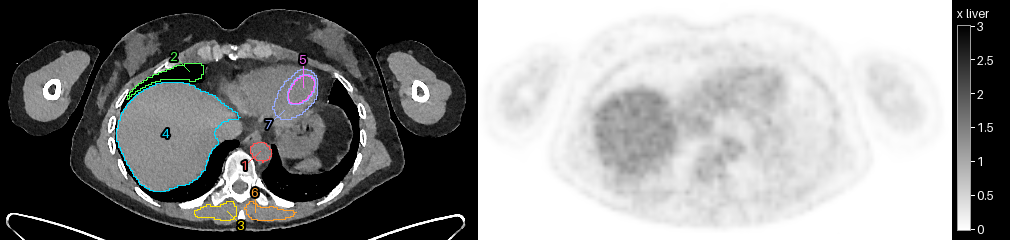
FDG PET/CT, axial view; left: CT; right: PET, darker meaning more uptake.
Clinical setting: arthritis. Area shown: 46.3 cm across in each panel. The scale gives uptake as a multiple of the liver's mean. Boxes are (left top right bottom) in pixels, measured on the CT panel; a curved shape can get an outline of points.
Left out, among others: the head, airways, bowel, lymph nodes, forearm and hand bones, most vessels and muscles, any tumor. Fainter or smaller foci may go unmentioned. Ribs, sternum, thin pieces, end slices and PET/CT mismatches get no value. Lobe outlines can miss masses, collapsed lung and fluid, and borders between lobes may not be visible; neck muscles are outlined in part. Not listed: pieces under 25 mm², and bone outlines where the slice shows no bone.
Lower chest and upper abdomen.
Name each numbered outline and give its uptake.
1: aorta, mean uptake 0.8 times the liver's
2: right middle lobe
3: right deep back muscles, mean uptake 0.3 times the liver's
4: liver, here 1.0 times the whole liver's mean
5: left ventricle, mean uptake 0.6 times the liver's
6: left deep back muscles, mean uptake 0.3 times the liver's
7: myocardium
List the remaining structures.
Left lower lobe: outline 348,109 358,112 359,139 354,161 343,178 328,193 311,200 288,200 273,193 262,177 272,160 272,146 277,152 281,170 292,177 318,177 341,165 353,150 356,134; mean uptake 0.4 times the liver's
Right lower lobe: outline 232,140 237,140 237,147 224,155 220,173 204,193 181,202 155,199 147,193 165,194 178,188 189,188 206,173 213,152
Left upper lobe: (330 79 357 110)
Spleen: (293 157 324 174)
Stomach: (278 111 326 159); mean uptake 0.5 times the liver's
Right ventricle: (229 66 297 111); mean uptake 0.8 times the liver's
Inferior vena cava: (215 120 241 141); mean uptake 0.8 times the liver's
Left humerus: (411 80 429 102); mean uptake 0.3 times the liver's
Right humerus: (43 77 60 99); mean uptake 0.2 times the liver's
Vertebrae (parts of two levels): (212 150 267 205) and (238 210 243 219); mean uptake 0.7 times the liver's
Right ribs: (154 61 170 72) and (115 90 126 108) and (107 116 114 132) and (109 138 114 154) and (118 160 126 179) and (135 187 160 206) and (178 193 208 208)
Left ribs: (337 73 353 91) and (358 104 365 119) and (360 130 365 146) and (352 153 360 172) and (257 180 261 187) and (317 184 342 205) and (271 193 295 206)